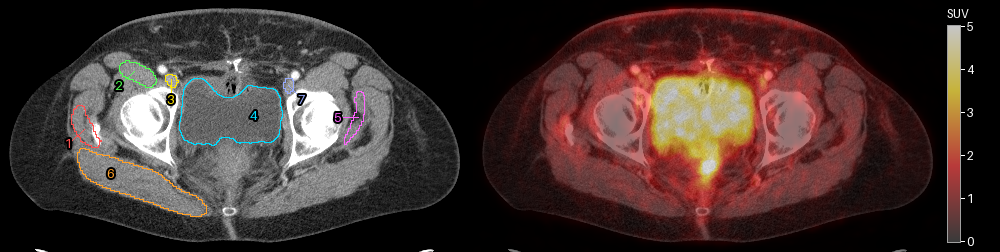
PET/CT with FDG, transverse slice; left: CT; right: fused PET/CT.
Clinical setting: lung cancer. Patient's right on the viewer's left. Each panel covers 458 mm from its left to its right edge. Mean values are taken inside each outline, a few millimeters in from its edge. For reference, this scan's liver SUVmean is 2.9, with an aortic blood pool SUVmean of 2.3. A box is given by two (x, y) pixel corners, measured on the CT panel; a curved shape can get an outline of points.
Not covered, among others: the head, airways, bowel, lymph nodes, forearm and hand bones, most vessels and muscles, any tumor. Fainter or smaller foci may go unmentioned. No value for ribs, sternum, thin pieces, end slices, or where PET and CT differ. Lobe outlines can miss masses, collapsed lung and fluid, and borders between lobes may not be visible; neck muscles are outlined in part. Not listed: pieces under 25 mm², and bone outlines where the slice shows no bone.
The slice passes through the pelvis.
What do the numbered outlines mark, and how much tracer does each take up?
1: right gluteus medius, mean SUV 1.3
2: right iliopsoas muscle, mean SUV 1.0
3: right external iliac or femoral vein
4: bladder, peak above the display maximum of SUV 5
5: left gluteus minimus
6: right gluteus maximus, mean SUV 0.8
7: left external iliac or femoral vein
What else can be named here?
Left external iliac or femoral artery: (291, 71)-(299, 79)
Right external iliac or femoral artery: (157, 65)-(166, 73)
Left gluteus maximus: (251, 149)-(383, 216); mean SUV 0.8
Left gluteus medius: (353, 106)-(383, 153)
Left iliopsoas muscle: (302, 62)-(349, 90); mean SUV 1.1
Left pelvic bone around the acetabulum: (285, 89)-(336, 168); mean SUV 1.0
Right pelvic bone around the acetabulum: (130, 88)-(178, 165); mean SUV 1.1
Coccyx or lowest sacrum: (222, 208)-(235, 214)
Left femur: (301, 100)-(342, 142); mean SUV 0.6
Right femur: (119, 94)-(163, 139) and (92, 123)-(101, 144); mean SUV 0.6
Increased uptake in or close to the bladder lies at (184, 83)-(227, 139), (227, 89)-(274, 134) and (239, 83)-(254, 97); highest among them: peak above the display maximum of SUV 5.
There is also increased uptake at (229, 157)-(242, 174) (peak above the display maximum of SUV 5).